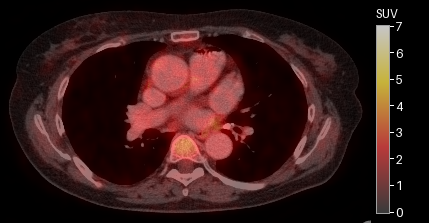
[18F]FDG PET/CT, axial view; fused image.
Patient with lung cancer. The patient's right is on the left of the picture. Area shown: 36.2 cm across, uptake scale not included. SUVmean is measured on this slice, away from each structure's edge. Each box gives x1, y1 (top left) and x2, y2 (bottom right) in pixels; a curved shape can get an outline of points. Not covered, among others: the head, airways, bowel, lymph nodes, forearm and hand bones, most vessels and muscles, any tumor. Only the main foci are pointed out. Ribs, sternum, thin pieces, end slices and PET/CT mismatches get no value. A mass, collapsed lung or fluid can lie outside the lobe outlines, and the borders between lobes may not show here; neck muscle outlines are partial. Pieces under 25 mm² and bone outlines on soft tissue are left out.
The slice passes through the chest.
| Structure | Location | Uptake |
|---|---|---|
| left lower lobe | x1=217 y1=121 x2=303 y2=180 | SUVmean 0.5 |
| right lower lobe | x1=67 y1=127 x2=173 y2=183 | SUVmean 0.5 |
| right middle lobe | x1=63 y1=90 x2=136 y2=132 | SUVmean 0.4 |
| left upper lobe | x1=204 y1=35 x2=306 y2=126 | SUVmean 0.5 |
| right upper lobe | x1=64 y1=43 x2=163 y2=100 | SUVmean 0.4 |
| left atrium | x1=183 y1=107 x2=203 y2=123 | - |
| aorta | x1=152 y1=55 x2=186 y2=91 and x1=204 y1=132 x2=231 y2=159 | SUVmean 2.0 |
| pulmonary artery | x1=189 y1=53 x2=222 y2=89 and x1=135 y1=109 x2=168 y2=129 | SUVmean 2.1 |
| left deep back muscles | x1=190 y1=178 x2=228 y2=197 | SUVmean 0.9 |
| right deep back muscles | x1=146 y1=180 x2=180 y2=197 | SUVmean 0.8 |
| left scapula | x1=297 y1=119 x2=330 y2=163 | - |
| right scapula | x1=34 y1=115 x2=69 y2=159 | - |
| sternum | x1=171 y1=31 x2=198 y2=41 | - |
| vertebra | x1=170 y1=135 x2=202 y2=162 and x1=167 y1=170 x2=203 y2=185 | SUVmean 3.1 |
| right ribs | x1=97 y1=43 x2=119 y2=51 and x1=58 y1=78 x2=68 y2=99 and x1=57 y1=115 x2=63 y2=134 and x1=73 y1=156 x2=100 y2=185 | - |
| left ribs | x1=244 y1=32 x2=263 y2=42 and x1=291 y1=64 x2=306 y2=86 and x1=307 y1=104 x2=314 y2=122 and x1=295 y1=136 x2=305 y2=157 and outline 204,159 212,170 227,179 237,183 263,185 260,188 250,189 227,184 205,167 203,164 | - |